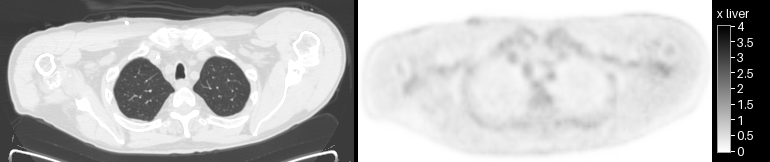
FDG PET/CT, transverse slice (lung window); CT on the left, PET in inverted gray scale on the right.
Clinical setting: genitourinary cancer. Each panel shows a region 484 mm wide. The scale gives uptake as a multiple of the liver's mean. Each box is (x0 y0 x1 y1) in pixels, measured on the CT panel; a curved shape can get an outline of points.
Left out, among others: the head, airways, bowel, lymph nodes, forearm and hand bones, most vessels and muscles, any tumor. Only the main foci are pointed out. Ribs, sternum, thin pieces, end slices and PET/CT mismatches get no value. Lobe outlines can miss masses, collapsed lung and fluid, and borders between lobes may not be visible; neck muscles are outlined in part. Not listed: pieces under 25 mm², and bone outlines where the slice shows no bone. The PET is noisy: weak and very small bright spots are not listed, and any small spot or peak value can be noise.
The slice passes through the chest.
[{"structure": "upper lobe of the left lung", "location": "(192 57 249 116)", "uptake": "about 0.2 x liver"}, {"structure": "upper lobe of the right lung", "location": "(113 58 173 120)", "uptake": "about 0.3 x liver"}, {"structure": "left paraspinal muscles", "location": "(190 119 208 135)", "uptake": "about 0.5 x liver"}, {"structure": "right paraspinal muscles", "location": "(160 120 181 136)", "uptake": "about 0.5 x liver"}, {"structure": "left clavicle", "location": "(192 29 213 48)", "uptake": "about 0.8 x liver"}, {"structure": "right clavicle", "location": "(149 29 169 46)", "uptake": "about 0.7 x liver"}, {"structure": "left humerus", "location": "(293 31 319 67)", "uptake": "about 0.5 x liver"}, {"structure": "right humerus", "location": "(35 53 55 75)", "uptake": "about 0.4 x liver"}, {"structure": "left scapula", "location": "outline 290,60 302,66 304,72 298,82 286,89 281,104 261,122 256,134 253,134 259,122 281,101", "uptake": "about 0.8 x liver"}, {"structure": "right scapula", "location": "outline 81,98 87,100 93,113 113,131 113,134 118,139 123,141 122,143 118,142 109,131 105,130 91,114 78,107 76,100", "uptake": "about 0.5 x liver"}, {"structure": "sternum", "location": "(183 29 196 38) and (166 28 178 37)"}, {"structure": "vertebrae (parts of two levels)", "location": "(173 89 194 106) and outline 193,110 198,112 198,114 192,116 188,120 187,129 189,136 186,136 181,121 178,118 171,116 171,113 187,116 and (199 118 205 124) and (162 121 169 125)", "uptake": "about 0.9 x liver"}, {"structure": "right ribs", "location": "(128 46 146 58) and (107 67 118 81) and (105 90 111 103) and (114 114 160 130)"}, {"structure": "left ribs", "location": "(215 47 234 58) and (246 70 256 80) and (251 92 257 103) and (207 116 247 127)"}]